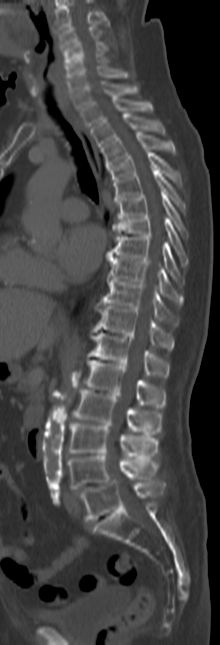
Sagittal CT following the curve of the spine, bone window.
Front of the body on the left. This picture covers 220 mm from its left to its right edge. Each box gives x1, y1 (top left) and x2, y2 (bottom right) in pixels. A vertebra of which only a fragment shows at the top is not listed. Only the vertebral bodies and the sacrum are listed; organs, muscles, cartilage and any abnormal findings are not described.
Vertebral bodies, top to bottom:
C2: x1=53 y1=6 x2=71 y2=32 (body and dens)
C3: x1=59 y1=30 x2=75 y2=44
C4: x1=64 y1=44 x2=82 y2=59
C5: x1=66 y1=59 x2=83 y2=75
C6: x1=68 y1=74 x2=85 y2=89
C7: x1=72 y1=90 x2=91 y2=106
T1: x1=82 y1=105 x2=102 y2=123
T2: x1=93 y1=123 x2=113 y2=142
T3: x1=104 y1=140 x2=125 y2=161
T4: x1=111 y1=160 x2=134 y2=177
T5: x1=114 y1=177 x2=141 y2=197
T6: x1=120 y1=198 x2=147 y2=218
T7: x1=118 y1=219 x2=150 y2=235
T8: x1=115 y1=237 x2=148 y2=257
T9: x1=112 y1=260 x2=147 y2=281
T10: x1=107 y1=281 x2=142 y2=308
T11: x1=103 y1=309 x2=137 y2=333
T12: x1=95 y1=333 x2=130 y2=362
L1: x1=88 y1=360 x2=122 y2=392
L2: x1=76 y1=390 x2=114 y2=421
L3: x1=70 y1=423 x2=108 y2=452
L4: x1=69 y1=456 x2=107 y2=485
L5: x1=83 y1=484 x2=119 y2=518
Sacrum and coccyx: x1=92 y1=504 x2=189 y2=635